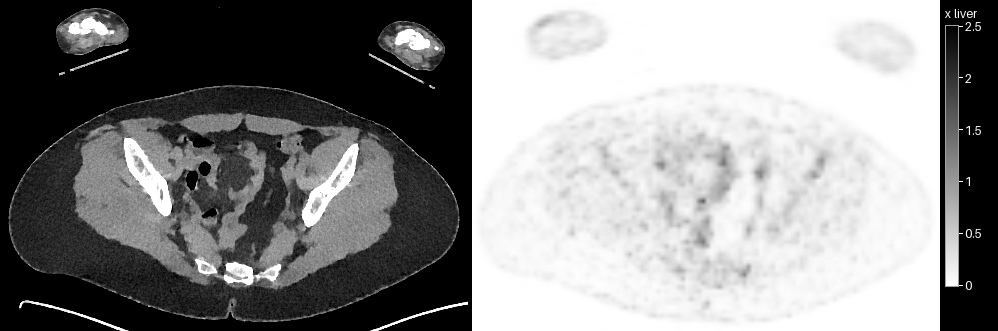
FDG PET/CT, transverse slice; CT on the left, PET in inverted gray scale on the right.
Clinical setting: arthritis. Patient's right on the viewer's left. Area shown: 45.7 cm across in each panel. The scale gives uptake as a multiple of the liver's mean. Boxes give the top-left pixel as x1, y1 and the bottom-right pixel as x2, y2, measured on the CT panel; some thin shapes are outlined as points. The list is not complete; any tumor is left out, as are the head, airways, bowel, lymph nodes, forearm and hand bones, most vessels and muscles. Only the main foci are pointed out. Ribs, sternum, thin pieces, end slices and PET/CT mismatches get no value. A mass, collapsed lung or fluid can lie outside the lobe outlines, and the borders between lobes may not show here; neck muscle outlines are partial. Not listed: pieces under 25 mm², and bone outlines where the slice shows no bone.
Pelvis.
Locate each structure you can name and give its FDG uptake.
Left external iliac artery: x1=288 y1=156 x2=296 y2=164. The right external iliac artery is at x1=185 y1=148 x2=191 y2=158. Left external iliac vein: x1=282 y1=163 x2=294 y2=182. Right external iliac vein at x1=185 y1=157 x2=194 y2=169. Left gluteus maximus outline 379,216 387,219 387,225 365,246 325,262 296,281 288,284 280,281 280,274 318,242 347,233: mean uptake 0.2 times the liver's. The right gluteus maximus is at outline 80,200 124,214 170,240 193,263 196,278 186,278 147,250 95,227 81,215, mean uptake 0.2 times the liver's. Left gluteus medius x1=328 y1=150 x2=393 y2=227: mean uptake 0.2 times the liver's. The right gluteus medius is at outline 91,142 102,145 105,161 117,181 156,217 156,224 128,210 89,201 78,192 77,179 83,153, mean uptake 0.2 times the liver's. The left gluteus minimus is at outline 365,145 376,150 367,176 344,198 335,199 354,175 360,148, mean uptake 0.2 times the liver's. Right gluteus minimus, outline 109,136 116,137 125,165 144,188 148,201 132,190 112,167 106,150, mean uptake 0.2 times the liver's. Left iliopsoas, x1=294 y1=131 x2=351 y2=187, mean uptake 0.2 times the liver's. Right iliopsoas x1=126 y1=123 x2=181 y2=178: mean uptake 0.2 times the liver's. The left ilium is at outline 353,144 357,144 358,151 351,180 328,202 320,218 307,226 302,215 310,193 332,174, mean uptake 0.5 times the liver's. Right ilium, x1=123 y1=138 x2=169 y2=215, mean uptake 0.4 times the liver's. Sacrum x1=224 y1=264 x2=280 y2=284 and x1=196 y1=259 x2=217 y2=275: mean uptake 0.5 times the liver's.